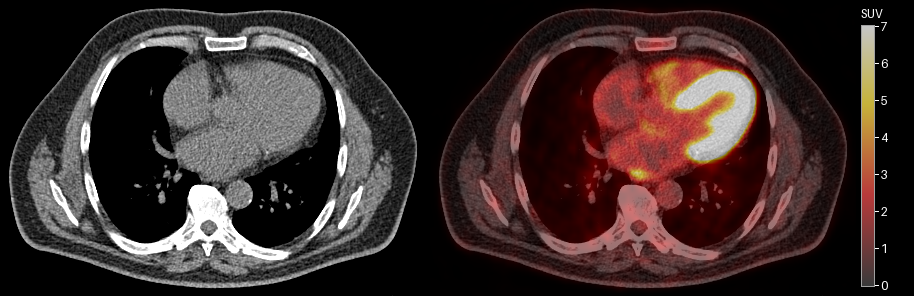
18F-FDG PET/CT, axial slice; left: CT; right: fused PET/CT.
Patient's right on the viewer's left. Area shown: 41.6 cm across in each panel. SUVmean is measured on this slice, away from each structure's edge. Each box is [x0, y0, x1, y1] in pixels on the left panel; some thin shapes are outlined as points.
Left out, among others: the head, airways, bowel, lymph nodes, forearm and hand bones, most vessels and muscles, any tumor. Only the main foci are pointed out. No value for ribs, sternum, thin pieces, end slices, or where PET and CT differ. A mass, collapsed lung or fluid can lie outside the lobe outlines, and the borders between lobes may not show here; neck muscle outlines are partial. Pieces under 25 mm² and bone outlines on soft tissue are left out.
The slice passes through the chest.
| Structure | Location | Uptake |
|---|---|---|
| lower lobe of the left lung | [233, 164, 329, 247] | mean SUV 0.9 |
| lower lobe of the right lung | [93, 156, 198, 243] | mean SUV 0.8 |
| middle lobe of the right lung | [90, 48, 186, 169] | mean SUV 0.6 |
| upper lobe of the left lung | outline 317,71 323,74 332,90 338,114 338,153 330,187 300,178 279,166 279,162 292,158 305,148 312,148 319,139 327,115 327,97 | mean SUV 0.8 |
| heart muscle | outline 290,71 306,76 318,88 318,115 295,147 287,152 267,155 260,147 278,144 304,121 311,107 310,91 298,81 287,81 274,87 256,106 243,106 239,99 270,77 | above the display maximum of SUV 7 |
| left atrium | [185, 125, 258, 175] | mean SUV 2.1 |
| right atrium | [163, 71, 209, 129] | mean SUV 1.9 |
| left ventricle | [231, 82, 310, 147] | mean SUV 4.7 |
| right ventricle | [199, 59, 289, 98] | mean SUV 3.0 |
| aorta | [225, 180, 252, 209] and [211, 99, 226, 118] | mean SUV 1.6 |
| left paraspinal muscles | [213, 245, 249, 267] | mean SUV 0.7 |
| right paraspinal muscles | [168, 244, 202, 264] | mean SUV 0.8 |
| left scapula | [338, 187, 362, 228] | - |
| right scapula | outline 51,181 59,188 77,224 71,221 66,211 55,199 | - |
| sternum | [204, 37, 247, 50] | - |
| vertebrae (parts of two levels) | [177, 187, 238, 252] and [202, 244, 212, 253] | - |
| right ribs | [91, 60, 113, 106] and [80, 124, 89, 152] and [85, 174, 98, 213] and outline 189,213 193,220 191,227 170,249 130,252 113,238 115,234 137,244 158,242 181,228 | - |
| left ribs | [299, 48, 315, 63] and [336, 93, 344, 127] and [337, 145, 346, 176] and [308, 202, 333, 238] and outline 227,218 247,241 260,248 282,251 286,255 281,258 263,258 245,253 225,229 | - |